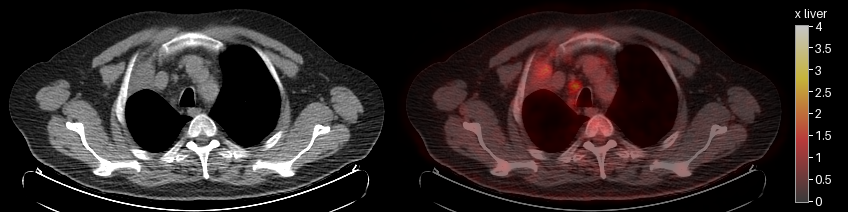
18F-FDG PET/CT, transverse slice; left: CT; right: fused PET/CT.
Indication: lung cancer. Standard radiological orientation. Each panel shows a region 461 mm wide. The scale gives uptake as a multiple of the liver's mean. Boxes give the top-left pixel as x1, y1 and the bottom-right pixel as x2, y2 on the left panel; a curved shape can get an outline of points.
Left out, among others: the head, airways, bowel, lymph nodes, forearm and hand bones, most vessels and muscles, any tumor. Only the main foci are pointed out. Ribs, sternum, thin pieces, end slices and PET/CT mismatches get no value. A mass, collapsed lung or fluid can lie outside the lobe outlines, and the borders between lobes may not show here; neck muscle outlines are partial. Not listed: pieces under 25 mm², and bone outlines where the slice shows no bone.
The slice passes through the chest.
Lower lobe of the left lung: x1=227 y1=126 x2=274 y2=145. Lower lobe of the right lung x1=134 y1=124 x2=175 y2=152: about 0.3 x liver. The upper lobe of the left lung is at x1=211 y1=46 x2=279 y2=131, about 0.2 x liver. Upper lobe of the right lung x1=126 y1=90 x2=189 y2=136: about 0.3 x liver. Aorta at x1=200 y1=81 x2=216 y2=94 and x1=194 y1=67 x2=204 y2=77. Left paraspinal muscles, x1=208 y1=152 x2=231 y2=174, about 0.4 x liver. Right paraspinal muscles, x1=173 y1=153 x2=200 y2=175, about 0.4 x liver. The left scapula is at outline 317,124 327,126 329,130 318,134 310,147 293,162 293,174 283,175 274,168 255,167 258,159 283,161 294,157 308,145, about 0.5 x liver. The right scapula is at outline 67,122 80,122 83,125 87,143 100,156 114,161 135,159 139,168 124,165 113,168 106,175 95,173 97,159 84,146 80,135 66,126, about 0.6 x liver. Sternum at x1=165 y1=33 x2=219 y2=53. The vertebrae (parts of two levels) are at x1=188 y1=114 x2=215 y2=136 and outline 215,142 218,145 207,154 206,172 208,177 206,178 203,175 203,166 199,155 187,145 205,147 and x1=188 y1=142 x2=195 y2=145 and x1=221 y1=149 x2=231 y2=157 and x1=176 y1=152 x2=184 y2=159, about 1.1 x liver. The right ribs are at outline 133,58 126,84 126,99 121,122 117,116 118,101 126,73 and x1=164 y1=142 x2=180 y2=160 and x1=133 y1=150 x2=148 y2=159. Left ribs: outline 259,47 271,60 271,64 281,85 281,90 258,53 257,50 and x1=265 y1=133 x2=280 y2=148 and x1=224 y1=141 x2=246 y2=156.
There is a focus of increased uptake in the chest, right of the midline (up to 2.1 x liver), at x1=173 y1=82 x2=183 y2=91. Focal uptake in the chest, right of the midline, at x1=142 y1=65 x2=153 y2=76: up to 1.8 x liver.